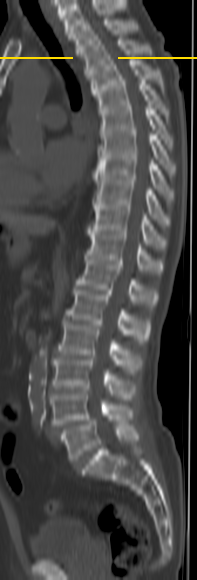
Sagittal CT along the spine; the yellow line, broken over the vertebra, marks the level of the next picture.
The line crosses the T3 vertebral body.
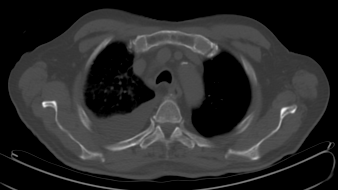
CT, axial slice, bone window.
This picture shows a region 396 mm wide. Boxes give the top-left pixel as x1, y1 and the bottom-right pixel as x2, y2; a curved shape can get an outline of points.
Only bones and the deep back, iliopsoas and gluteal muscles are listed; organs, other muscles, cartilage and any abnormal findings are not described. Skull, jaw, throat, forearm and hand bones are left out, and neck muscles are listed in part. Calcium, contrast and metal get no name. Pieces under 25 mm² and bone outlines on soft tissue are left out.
T3 vertebra: x1=154 y1=98 x2=181 y2=122. The part of T4 is at x1=140 y1=126 x2=163 y2=147 and x1=171 y1=127 x2=194 y2=148. The left 2nd rib is at x1=242 y1=58 x2=256 y2=85. Left 3rd rib: x1=237 y1=114 x2=252 y2=133. Left 4th rib at outline 182,120 182,126 185,130 209,140 212,145 200,146 196,144 180,127 179,124. Right 2nd rib at x1=86 y1=37 x2=110 y2=67. The right 3rd rib is at x1=78 y1=107 x2=89 y2=129. Right 4th rib: outline 151,119 154,121 154,129 137,144 119,150 108,149 109,145 129,139 144,131 151,124. The sternum is at x1=143 y1=30 x2=195 y2=48. Left scapula at outline 293,104 296,109 287,114 278,129 263,141 258,158 251,159 239,154 227,155 230,148 244,150 266,136 277,126 280,109. Right scapula at outline 45,100 56,101 59,123 86,148 102,152 103,160 98,156 89,158 80,156 79,145 60,128 54,109 42,105. The left deep back muscles are at x1=172 y1=143 x2=196 y2=158. Right deep back muscles: x1=138 y1=142 x2=163 y2=158.